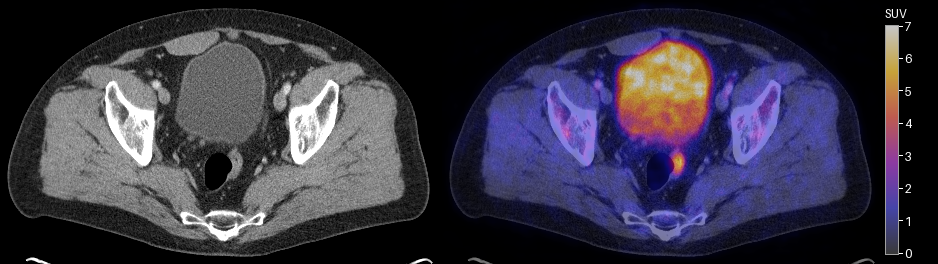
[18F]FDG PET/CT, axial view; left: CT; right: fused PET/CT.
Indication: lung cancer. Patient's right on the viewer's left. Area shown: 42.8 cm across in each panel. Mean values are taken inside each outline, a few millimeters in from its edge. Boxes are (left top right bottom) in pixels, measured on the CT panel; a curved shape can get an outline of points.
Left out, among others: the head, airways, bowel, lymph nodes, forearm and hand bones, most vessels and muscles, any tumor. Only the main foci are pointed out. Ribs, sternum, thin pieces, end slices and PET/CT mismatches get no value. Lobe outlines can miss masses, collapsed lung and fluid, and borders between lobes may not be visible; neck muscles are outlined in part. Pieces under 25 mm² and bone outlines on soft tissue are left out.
Pelvis.
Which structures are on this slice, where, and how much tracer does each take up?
On this slice:
Urinary bladder: (176 44 264 142); peak above SUV 7, the top of the scale
Left external iliac artery: (283 82 290 93)
Right external iliac artery: (152 80 159 88)
Left external iliac vein: (274 89 285 110)
Right iliac vein: (158 88 170 104)
Left gluteus maximus: outline 392,160 398,168 399,190 390,198 326,211 274,233 266,230 266,222 300,192 334,185; SUVmean 0.8
Right gluteus maximus: outline 48,157 83,174 99,175 118,185 145,192 164,203 179,220 181,228 166,230 127,208 54,193 45,182; SUVmean 0.7
Left gluteus medius: (311 89 394 181); SUVmean 1.0
Right gluteus medius: (46 97 102 171); SUVmean 1.2
Left gluteus minimus: outline 348,88 364,92 359,100 356,124 338,147 320,156 339,124 343,94; SUVmean 1.0
Right gluteus minimus: outline 81,92 94,94 100,118 122,146 127,158 106,150 81,122 78,110 78,94; SUVmean 1.2
Left iliopsoas: (291 63 350 102); SUVmean 1.2
Right iliopsoas: (91 69 154 108); SUVmean 1.1
Left ilium: (289 80 338 164); SUVmean 1.7
Right ilium: (105 82 154 165); SUVmean 1.8
Sacrum: (180 211 264 239); SUVmean 1.1
There is also increased uptake at (232 156 240 168) (peak SUV 5.9 in this picture).